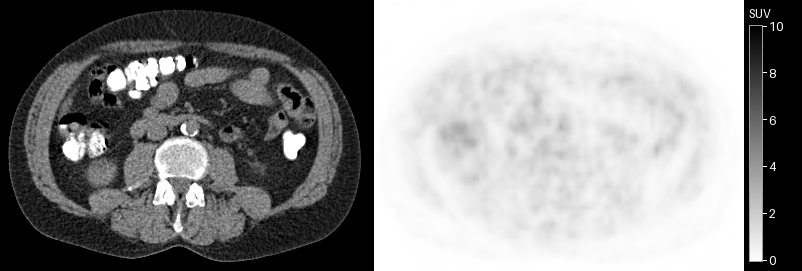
FDG PET/CT, axial view; CT on the left, PET in inverted gray scale on the right.
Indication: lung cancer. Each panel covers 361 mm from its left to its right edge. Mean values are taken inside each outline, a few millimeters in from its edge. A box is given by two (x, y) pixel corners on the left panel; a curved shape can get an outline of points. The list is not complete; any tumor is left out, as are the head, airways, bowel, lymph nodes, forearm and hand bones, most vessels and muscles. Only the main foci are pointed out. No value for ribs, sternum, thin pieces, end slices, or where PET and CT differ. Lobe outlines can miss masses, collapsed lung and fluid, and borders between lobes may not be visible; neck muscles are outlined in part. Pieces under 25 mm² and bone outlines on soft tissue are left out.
Abdomen.
Structures:
Right kidney: (87, 161)-(115, 183)
Liver: (62, 98)-(71, 111)
Aorta: (181, 121)-(198, 134)
Inferior vena cava: (147, 125)-(166, 140); SUVmean about 1.5
Left deep back muscles: (187, 198)-(242, 241); SUVmean about 0.8
Right deep back muscles: (113, 198)-(171, 241); SUVmean about 0.8
Left psoas: (210, 149)-(235, 184); SUVmean about 1.0
Right psoas: (124, 144)-(152, 183); SUVmean about 1.2
Vertebrae (parts of two levels): (153, 138)-(206, 203) and (190, 182)-(205, 206) and (129, 184)-(138, 189) and (163, 190)-(172, 203) and (186, 192)-(197, 206) and (173, 216)-(182, 231); SUVmean about 1.4